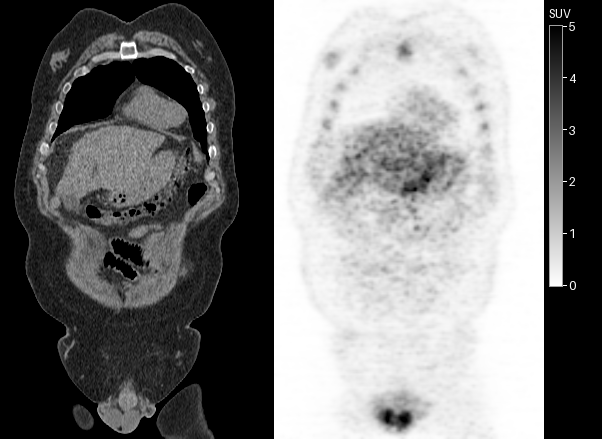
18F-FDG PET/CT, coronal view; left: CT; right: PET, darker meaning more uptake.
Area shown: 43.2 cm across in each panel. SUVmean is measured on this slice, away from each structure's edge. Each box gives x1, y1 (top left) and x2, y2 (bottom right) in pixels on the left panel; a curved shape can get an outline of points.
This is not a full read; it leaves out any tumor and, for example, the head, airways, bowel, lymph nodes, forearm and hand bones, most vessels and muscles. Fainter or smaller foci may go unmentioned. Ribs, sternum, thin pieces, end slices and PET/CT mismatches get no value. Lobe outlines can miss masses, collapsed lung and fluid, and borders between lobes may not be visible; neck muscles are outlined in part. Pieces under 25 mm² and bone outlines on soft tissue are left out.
The plane lies in the front part of the trunk.
Anatomy and uptake:
- Gallbladder: x1=62 y1=193 x2=78 y2=209; mean SUV 1.4
- Liver: x1=49 y1=126 x2=164 y2=207; mean SUV 2.3
- Lower lobe of the left lung: x1=202 y1=144 x2=205 y2=149
- Lower lobe of the right lung: x1=52 y1=129 x2=64 y2=140
- Middle lobe of the right lung: x1=57 y1=88 x2=122 y2=130; mean SUV 0.3
- Upper lobe of the left lung: outline 157,56 162,56 175,62 177,66 188,73 195,84 205,122 204,145 201,145 200,141 194,138 188,111 182,103 170,97 162,89 150,83 141,82 137,78 133,62 140,58 150,60; mean SUV 0.3
- Upper lobe of the right lung: x1=71 y1=62 x2=132 y2=89; mean SUV 0.4
- Stomach with its contents: x1=107 y1=150 x2=175 y2=207; mean SUV 2.7; within 1 cm of its outline or inside it: peak above the display maximum of SUV 5
- Heart muscle: x1=161 y1=101 x2=186 y2=127
- Left ventricle: x1=171 y1=109 x2=181 y2=119
- Right ventricle: x1=123 y1=86 x2=169 y2=128; mean SUV 1.3
- Sternum: x1=119 y1=41 x2=136 y2=59
- Right ribs: x1=63 y1=83 x2=68 y2=91 and x1=55 y1=103 x2=59 y2=112 and x1=43 y1=143 x2=47 y2=147
- Left ribs: x1=185 y1=66 x2=193 y2=72 and x1=197 y1=84 x2=202 y2=93 and x1=202 y1=103 x2=207 y2=112 and x1=207 y1=124 x2=212 y2=132 and x1=208 y1=144 x2=215 y2=155
A focus of increased uptake lies in the region below the hip bones, near the midline, at x1=123 y1=413 x2=134 y2=425; peak above the display maximum of SUV 5. A focus of increased uptake lies in the region below the hip bones, right of the midline, at x1=110 y1=411 x2=118 y2=423; peak above the display maximum of SUV 5.